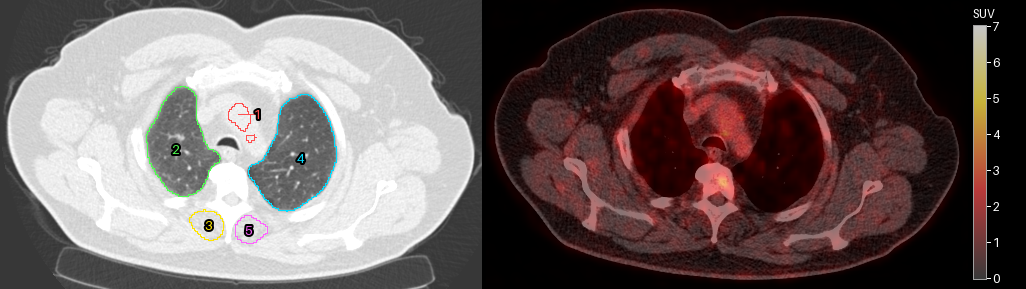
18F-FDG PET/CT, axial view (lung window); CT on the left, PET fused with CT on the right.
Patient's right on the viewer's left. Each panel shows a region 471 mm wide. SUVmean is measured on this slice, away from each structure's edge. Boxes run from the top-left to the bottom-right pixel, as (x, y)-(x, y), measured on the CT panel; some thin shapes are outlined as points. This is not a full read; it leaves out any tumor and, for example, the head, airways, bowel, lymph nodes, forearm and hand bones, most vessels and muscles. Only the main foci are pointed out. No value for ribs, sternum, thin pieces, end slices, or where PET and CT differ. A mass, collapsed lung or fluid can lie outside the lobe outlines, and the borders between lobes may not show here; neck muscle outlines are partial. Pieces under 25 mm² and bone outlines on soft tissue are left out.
Chest.
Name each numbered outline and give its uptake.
1: aorta
2: right upper lobe, SUVmean 0.8
3: right deep back muscles, SUVmean 0.8
4: left upper lobe, SUVmean 0.7
5: left deep back muscles, SUVmean 0.6
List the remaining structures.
Left scapula: outline (382, 180) (392, 180) (395, 188) (381, 194) (374, 209) (357, 223) (354, 235) (361, 241) (358, 246) (348, 248) (339, 237) (300, 243) (305, 235) (331, 234) (350, 226) (372, 207) (377, 184); SUVmean 1.2
Right scapula: outline (80, 157) (91, 158) (99, 164) (102, 186) (112, 197) (127, 207) (157, 214) (161, 220) (135, 215) (118, 206) (111, 213) (109, 228) (100, 227) (97, 221) (103, 215) (104, 201) (94, 178) (79, 167); SUVmean 1.1
Sternum: (213, 61)-(275, 89)
Vertebrae (parts of two levels): outline (229, 163) (240, 167) (245, 174) (247, 196) (243, 199) (229, 191) (220, 199) (231, 208) (245, 203) (251, 210) (241, 213) (231, 224) (228, 242) (223, 215) (216, 208) (204, 207) (203, 204) (217, 199) (218, 183) (212, 179) (212, 174) (218, 167) and (214, 164)-(223, 170); SUVmean 2.3
Right ribs: (187, 74)-(197, 86) and (132, 129)-(145, 168) and (166, 197)-(187, 207)
Left ribs: (286, 83)-(290, 90) and outline (309, 84) (313, 84) (314, 88) (315, 89) (317, 89) (317, 90) (319, 91) (321, 94) (323, 94) (323, 96) (324, 97) (327, 97) (327, 99) (329, 101) (330, 101) (331, 105) (333, 106) (333, 110) (334, 111) (334, 113) (336, 114) (337, 119) (339, 120) (340, 128) (342, 129) (342, 133) (344, 134) (344, 143) (345, 144) (345, 146) (341, 146) (340, 141) (337, 139) (337, 132) (335, 131) (334, 123) (332, 122) (332, 118) (331, 117) (331, 115) (329, 114) (328, 109) (326, 108) (326, 106) (324, 105) (323, 101) (321, 100) (321, 98) (319, 96) (318, 96) (317, 91) (315, 90) (314, 87) (311, 85) (309, 85) and (289, 204)-(320, 220)